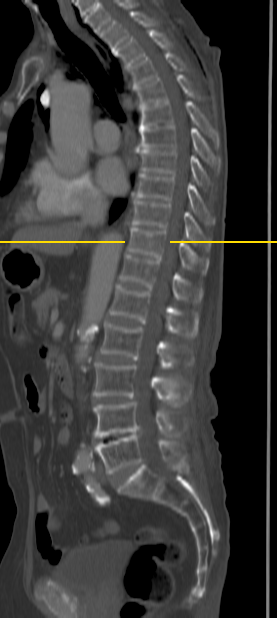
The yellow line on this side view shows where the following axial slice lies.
The slice is at T11.
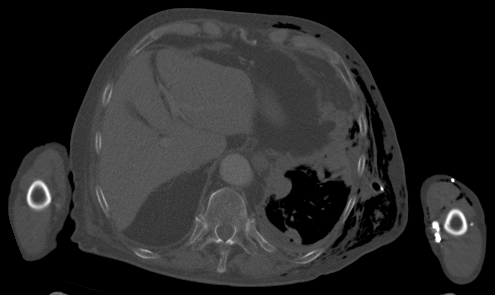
Axial CT, bone window.
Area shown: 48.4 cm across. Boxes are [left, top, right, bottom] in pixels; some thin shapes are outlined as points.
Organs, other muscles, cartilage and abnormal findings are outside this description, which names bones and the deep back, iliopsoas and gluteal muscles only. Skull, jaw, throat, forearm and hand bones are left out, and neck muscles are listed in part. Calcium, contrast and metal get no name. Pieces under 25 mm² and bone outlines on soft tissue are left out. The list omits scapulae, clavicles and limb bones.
[{"structure": "part of T10", "location": "[217, 249, 228, 271]"}, {"structure": "T11", "location": "[194, 188, 257, 254]"}, {"structure": "left rib 6", "location": "[340, 61, 354, 88]"}, {"structure": "left rib 7", "location": "[358, 114, 365, 136]"}, {"structure": "left rib 8", "location": "[358, 155, 364, 176]"}, {"structure": "left rib 9", "location": "[343, 197, 354, 222]"}, {"structure": "left rib 10", "location": "[294, 249, 322, 262]"}, {"structure": "left rib 11", "location": "[250, 226, 274, 251]"}, {"structure": "right rib 6", "location": "[131, 31, 156, 54]"}, {"structure": "right rib 7", "location": "[103, 85, 111, 105]"}, {"structure": "right rib 8", "location": "[95, 132, 100, 153]"}, {"structure": "right rib 9", "location": "[97, 186, 108, 216]"}, {"structure": "right rib 10", "location": "[135, 249, 159, 258]"}, {"structure": "right rib 11", "location": "[189, 218, 203, 242]"}, {"structure": "left paraspinal muscles", "location": "[229, 251, 279, 274]"}, {"structure": "right paraspinal muscles", "location": "[171, 249, 216, 268]"}]